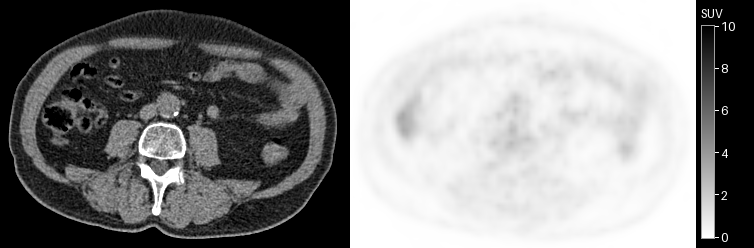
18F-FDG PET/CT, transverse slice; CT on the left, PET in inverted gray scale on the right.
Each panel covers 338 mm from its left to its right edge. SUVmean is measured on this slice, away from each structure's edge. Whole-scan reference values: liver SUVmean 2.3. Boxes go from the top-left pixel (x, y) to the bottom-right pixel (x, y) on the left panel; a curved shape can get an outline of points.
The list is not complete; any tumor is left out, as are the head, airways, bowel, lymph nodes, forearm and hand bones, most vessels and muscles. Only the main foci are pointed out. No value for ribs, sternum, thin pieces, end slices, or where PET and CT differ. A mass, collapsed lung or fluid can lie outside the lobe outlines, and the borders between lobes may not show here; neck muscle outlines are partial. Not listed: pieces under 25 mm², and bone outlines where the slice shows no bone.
Abdomen.
[{"structure": "aorta", "location": "(157, 92) to (180, 117)", "uptake": "SUVmean 1.7, below the liver"}, {"structure": "inferior vena cava", "location": "(140, 104) to (156, 119)"}, {"structure": "left deep back muscles", "location": "(166, 180) to (226, 225)", "uptake": "SUVmean 0.8"}, {"structure": "right deep back muscles", "location": "(89, 174) to (149, 219)", "uptake": "SUVmean 0.8"}, {"structure": "left psoas", "location": "(189, 126) to (217, 166)", "uptake": "SUVmean 0.9"}, {"structure": "right psoas", "location": "(106, 120) to (137, 156)", "uptake": "SUVmean 0.7"}, {"structure": "vertebra", "location": "(138, 123) to (185, 159) and outline (143, 166) (149, 167) (157, 177) (177, 169) (179, 183) (174, 180) (166, 184) (157, 214) (152, 210) (155, 203) (152, 184) (141, 176)", "uptake": "SUVmean 1.7"}]